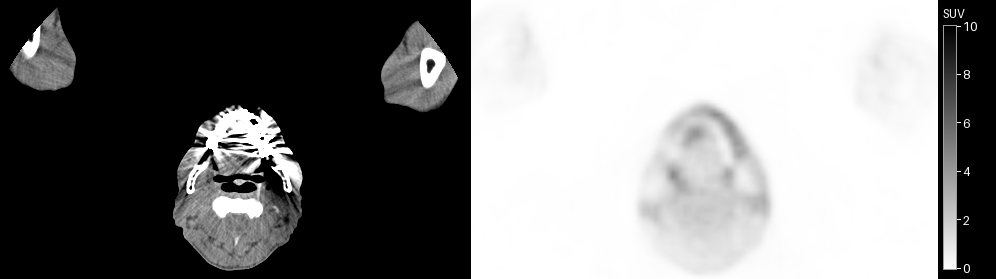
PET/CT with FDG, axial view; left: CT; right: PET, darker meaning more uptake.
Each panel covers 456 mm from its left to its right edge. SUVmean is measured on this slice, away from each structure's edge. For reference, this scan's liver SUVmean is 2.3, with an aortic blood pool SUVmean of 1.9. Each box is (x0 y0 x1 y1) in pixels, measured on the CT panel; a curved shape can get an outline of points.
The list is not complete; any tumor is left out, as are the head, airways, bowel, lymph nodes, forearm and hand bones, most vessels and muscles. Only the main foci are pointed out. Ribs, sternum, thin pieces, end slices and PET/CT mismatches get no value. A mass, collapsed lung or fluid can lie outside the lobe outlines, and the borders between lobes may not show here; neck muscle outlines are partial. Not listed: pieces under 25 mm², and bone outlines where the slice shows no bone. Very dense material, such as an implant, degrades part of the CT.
Level of the upper cervical spine.
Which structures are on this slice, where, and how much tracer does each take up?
Left humerus (420 47 444 88): SUVmean about 0.4. Right humerus: (24 37 38 57). Cervical vertebrae (parts of two levels) (213 197 257 215) and (256 203 262 215): SUVmean about 2.0.
A focus of increased uptake lies at the level of the upper neck, right of the midline, in front of the spine, at (198 168 213 189); peak SUV 4.4 in this picture. A focus of increased uptake lies at the level of the upper neck, over 4 cm in front of the spine, at (234 110 273 156); peak SUV 4.3 in this picture. A focus of increased uptake lies at the level of the upper neck, over 4 cm in front of the spine, at (216 127 231 142); peak SUV 4.1 in this picture.